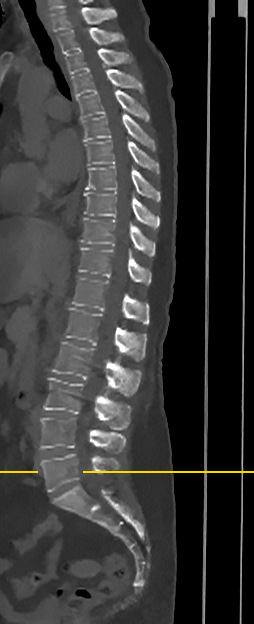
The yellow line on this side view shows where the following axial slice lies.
Level: L5.
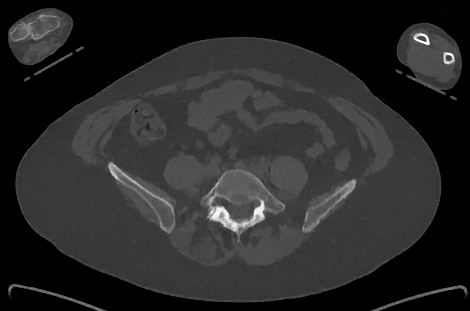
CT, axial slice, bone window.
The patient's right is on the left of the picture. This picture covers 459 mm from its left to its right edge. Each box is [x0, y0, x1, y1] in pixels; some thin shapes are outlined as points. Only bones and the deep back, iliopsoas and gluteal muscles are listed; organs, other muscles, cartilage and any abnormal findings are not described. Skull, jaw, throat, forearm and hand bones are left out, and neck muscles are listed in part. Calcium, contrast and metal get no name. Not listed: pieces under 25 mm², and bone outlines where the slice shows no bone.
[{"structure": "L5 vertebra", "location": "[201, 168, 285, 241]"}, {"structure": "left ilium", "location": "outline 355,176 357,181 351,192 331,207 310,232 301,231 307,208"}, {"structure": "right ilium", "location": "outline 107,161 114,162 150,192 170,198 174,208 174,228 170,234 161,229 157,213 150,205 110,174"}, {"structure": "left deep back muscles", "location": "[244, 225, 299, 263]"}, {"structure": "right deep back muscles", "location": "[175, 218, 230, 263]"}, {"structure": "right gluteus medius", "location": "outline 117,184 140,196 153,210 154,221 147,221 118,192"}, {"structure": "left psoas", "location": "[269, 156, 305, 195]"}, {"structure": "right psoas", "location": "[164, 156, 205, 189]"}, {"structure": "right iliacus", "location": "[144, 182, 160, 191]"}]